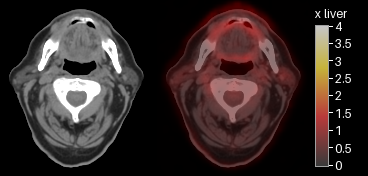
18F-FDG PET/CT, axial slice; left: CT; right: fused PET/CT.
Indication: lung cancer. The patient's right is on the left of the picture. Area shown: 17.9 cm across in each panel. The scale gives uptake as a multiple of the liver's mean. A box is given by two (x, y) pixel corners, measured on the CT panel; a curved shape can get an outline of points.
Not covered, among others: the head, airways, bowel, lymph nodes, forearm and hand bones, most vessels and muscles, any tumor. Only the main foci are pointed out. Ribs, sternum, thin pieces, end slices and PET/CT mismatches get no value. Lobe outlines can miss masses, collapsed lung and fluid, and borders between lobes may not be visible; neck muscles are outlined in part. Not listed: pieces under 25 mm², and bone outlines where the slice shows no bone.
Level of the upper cervical spine.
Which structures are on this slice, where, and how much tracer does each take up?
| Structure | Location | Uptake |
|---|---|---|
| cervical vertebra | (54, 78)-(98, 122) | mean uptake 0.6 times the liver's |